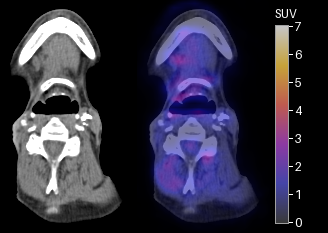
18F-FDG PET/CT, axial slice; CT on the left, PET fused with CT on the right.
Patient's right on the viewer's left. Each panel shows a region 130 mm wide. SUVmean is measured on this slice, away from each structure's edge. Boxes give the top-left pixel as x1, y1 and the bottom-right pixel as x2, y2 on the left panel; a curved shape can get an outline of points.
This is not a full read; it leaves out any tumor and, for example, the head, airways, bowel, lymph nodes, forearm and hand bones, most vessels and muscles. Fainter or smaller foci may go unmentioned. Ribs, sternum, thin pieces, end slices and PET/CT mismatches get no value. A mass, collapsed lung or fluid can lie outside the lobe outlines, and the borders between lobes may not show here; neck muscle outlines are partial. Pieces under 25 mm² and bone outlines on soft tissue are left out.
Level of the middle cervical spine.
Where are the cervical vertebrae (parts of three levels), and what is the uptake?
At x1=44 y1=118 x2=66 y2=131 and x1=76 y1=124 x2=83 y2=130 and x1=28 y1=126 x2=35 y2=131 and outline 42,129 50,135 63,135 66,131 67,140 77,137 78,153 65,154 56,165 67,143 66,139 42,139 41,145 47,157 35,151 31,153 27,148 30,135 41,137 and x1=47 y1=166 x2=57 y2=191; SUVmean about 0.9.
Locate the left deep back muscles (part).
At x1=62 y1=175 x2=78 y2=196.
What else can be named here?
Right deep back muscles (part): x1=25 y1=175 x2=40 y2=193
A focus of increased uptake lies at the level of the middle of the neck, over 4 cm in front of the spine, at x1=39 y1=58 x2=45 y2=62; peak SUV 2.8 in this picture.